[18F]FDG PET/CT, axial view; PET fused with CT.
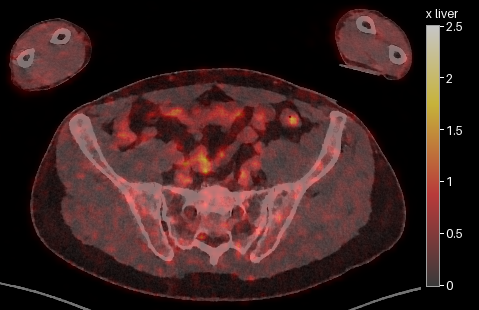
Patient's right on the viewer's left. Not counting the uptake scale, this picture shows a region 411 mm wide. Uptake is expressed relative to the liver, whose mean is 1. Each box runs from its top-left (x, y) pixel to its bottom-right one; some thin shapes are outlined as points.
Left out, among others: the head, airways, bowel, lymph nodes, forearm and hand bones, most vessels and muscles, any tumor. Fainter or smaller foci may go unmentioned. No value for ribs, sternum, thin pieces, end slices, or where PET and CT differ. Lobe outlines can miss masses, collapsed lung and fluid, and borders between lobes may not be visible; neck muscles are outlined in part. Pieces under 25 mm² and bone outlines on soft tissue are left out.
The slice passes through the pelvis.
Outlined structures:
- Left iliac artery: (255, 142) to (263, 150)
- Right iliac artery: (168, 142) to (175, 150)
- Left iliac vein: (247, 157) to (260, 170)
- Right iliac vein: (175, 151) to (183, 164)
- Left deep back muscles: (221, 251) to (244, 272); mean uptake 0.2 times the liver's
- Right deep back muscles: (178, 250) to (207, 270); mean uptake 0.3 times the liver's
- Left gluteus maximus: outline (356, 208) (364, 210) (360, 226) (331, 249) (278, 272) (262, 273) (259, 269) (288, 242) (311, 236); mean uptake 0.2 times the liver's
- Right gluteus maximus: outline (64, 197) (77, 202) (111, 230) (146, 247) (163, 269) (160, 272) (142, 269) (82, 237) (65, 217) (62, 209); mean uptake 0.3 times the liver's
- Left gluteus medius: outline (355, 136) (363, 137) (369, 148) (371, 167) (363, 192) (323, 220) (300, 232) (288, 233) (302, 207) (344, 169) (352, 155); mean uptake 0.2 times the liver's
- Right gluteus medius: outline (62, 144) (72, 148) (87, 173) (129, 210) (134, 229) (119, 229) (67, 189) (58, 172) (58, 148); mean uptake 0.2 times the liver's
- Left gluteus minimus: outline (347, 141) (351, 144) (351, 155) (343, 169) (324, 186) (313, 190) (313, 185) (332, 169)
- Right gluteus minimus: (75, 148) to (104, 180)
- Left iliopsoas: (258, 122) to (329, 181); mean uptake 0.2 times the liver's
- Right iliopsoas: (96, 133) to (175, 180); mean uptake 0.2 times the liver's
- Left ilium: outline (334, 109) (347, 115) (336, 162) (305, 190) (276, 248) (259, 261) (251, 260) (265, 231) (269, 193) (279, 184) (296, 181) (311, 168) (322, 151) (331, 125) (329, 112); mean uptake 0.5 times the liver's
- Right ilium: outline (80, 112) (89, 116) (99, 149) (119, 175) (136, 183) (155, 184) (155, 192) (161, 201) (161, 228) (172, 252) (170, 260) (163, 260) (150, 249) (125, 195) (94, 166) (74, 139) (70, 120); mean uptake 0.4 times the liver's
- Sacrum: (156, 186) to (268, 264); mean uptake 0.4 times the liver's